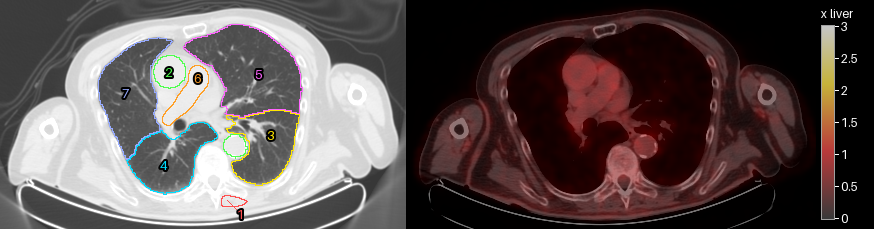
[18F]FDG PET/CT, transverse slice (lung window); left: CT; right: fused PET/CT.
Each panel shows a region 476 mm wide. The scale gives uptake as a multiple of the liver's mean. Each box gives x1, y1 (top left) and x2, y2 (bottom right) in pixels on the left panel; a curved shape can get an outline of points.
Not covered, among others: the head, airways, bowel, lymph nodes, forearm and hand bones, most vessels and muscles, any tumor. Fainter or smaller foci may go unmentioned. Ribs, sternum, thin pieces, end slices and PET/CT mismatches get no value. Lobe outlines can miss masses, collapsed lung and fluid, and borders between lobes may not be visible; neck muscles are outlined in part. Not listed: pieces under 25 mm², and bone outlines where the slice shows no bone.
The slice passes through the chest.
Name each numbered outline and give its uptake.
1: left paraspinal muscles
2: aorta, about 0.7 x liver
3: lower lobe of the left lung, about 0.3 x liver
4: lower lobe of the right lung, about 0.3 x liver
5: upper lobe of the left lung, about 0.2 x liver
6: pulmonary artery, about 0.7 x liver
7: upper lobe of the right lung, about 0.2 x liver
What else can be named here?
Right paraspinal muscles: x1=183 y1=196 x2=211 y2=210; about 0.3 x liver
Left humerus: x1=348 y1=83 x2=365 y2=104; about 0.2 x liver
Right humerus: x1=40 y1=118 x2=57 y2=138; about 0.2 x liver
Left scapula: x1=289 y1=161 x2=315 y2=193
Right scapula: x1=111 y1=183 x2=137 y2=204
Sternum: x1=183 y1=23 x2=206 y2=37
Vertebrae (parts of two levels): outline 205,148 218,149 223,153 226,160 225,183 244,191 245,196 225,190 217,193 205,191 190,201 185,200 203,184 198,158 and x1=210 y1=193 x2=219 y2=206
Right ribs: x1=121 y1=35 x2=142 y2=49 and x1=90 y1=67 x2=99 y2=78 and x1=91 y1=88 x2=97 y2=99 and x1=98 y1=111 x2=106 y2=125 and x1=111 y1=138 x2=121 y2=159 and outline 196,175 200,178 198,186 177,200 161,200 148,196 139,189 143,187 160,195 172,195 186,190 194,182
Left ribs: x1=259 y1=26 x2=277 y2=38 and x1=296 y1=56 x2=305 y2=67 and x1=302 y1=78 x2=308 y2=88 and x1=300 y1=100 x2=306 y2=113 and x1=296 y1=127 x2=303 y2=145 and outline 288,170 291,171 285,182 264,192 252,192 247,188 233,185 227,180 229,171 236,180 245,185 267,186